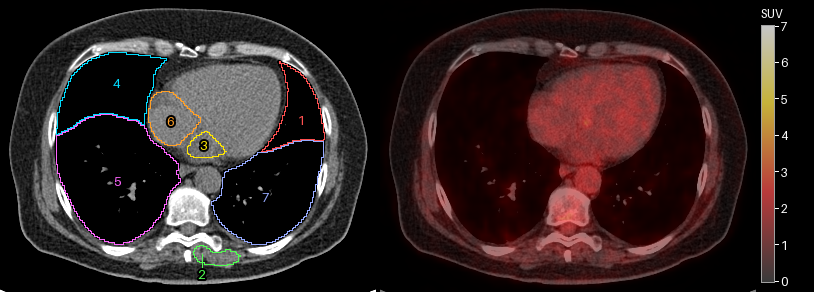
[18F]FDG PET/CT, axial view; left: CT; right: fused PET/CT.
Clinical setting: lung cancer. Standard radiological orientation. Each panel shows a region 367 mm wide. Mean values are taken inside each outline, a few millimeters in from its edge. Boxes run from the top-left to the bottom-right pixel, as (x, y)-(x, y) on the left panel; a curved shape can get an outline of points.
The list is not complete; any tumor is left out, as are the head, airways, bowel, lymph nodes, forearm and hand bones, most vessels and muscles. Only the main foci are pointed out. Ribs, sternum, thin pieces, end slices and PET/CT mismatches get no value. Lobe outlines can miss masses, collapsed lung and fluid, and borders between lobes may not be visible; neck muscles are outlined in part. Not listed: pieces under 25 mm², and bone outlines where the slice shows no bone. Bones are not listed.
The slice passes through the chest.
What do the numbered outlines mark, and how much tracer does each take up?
1: left upper lobe, SUVmean 0.4
2: left deep back muscles, SUVmean 1.0
3: left atrium, SUVmean 1.7
4: right middle lobe, SUVmean 0.3
5: right lower lobe, SUVmean 0.5
6: right atrium, SUVmean 1.7
7: left lower lobe, SUVmean 0.5
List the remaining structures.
Myocardium: outline (254, 68) (270, 69) (280, 78) (283, 85) (280, 116) (258, 150) (246, 156) (230, 156) (227, 151) (247, 145) (267, 125) (278, 93) (273, 78) (267, 74) (250, 77) (229, 104) (207, 121) (206, 127) (202, 125) (201, 117) (231, 83); SUVmean 1.6
Left ventricle: (205, 75)-(277, 150); SUVmean 1.9
Right ventricle: (173, 64)-(253, 116); SUVmean 1.6
Aorta: (194, 166)-(221, 193); SUVmean 2.2
Right deep back muscles: (137, 245)-(183, 264); SUVmean 1.0